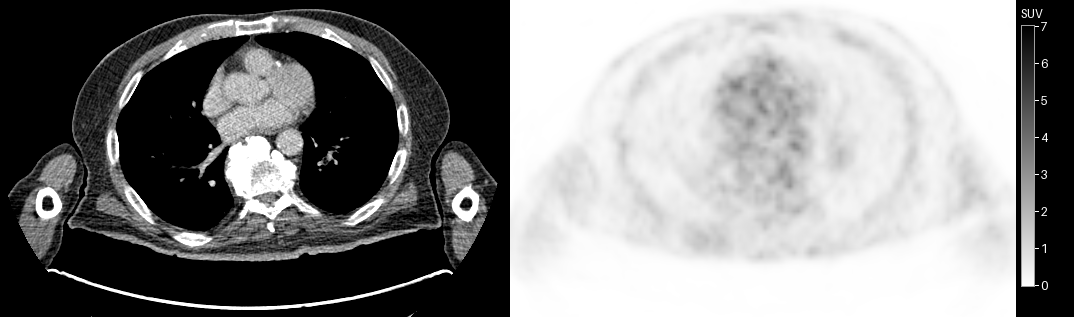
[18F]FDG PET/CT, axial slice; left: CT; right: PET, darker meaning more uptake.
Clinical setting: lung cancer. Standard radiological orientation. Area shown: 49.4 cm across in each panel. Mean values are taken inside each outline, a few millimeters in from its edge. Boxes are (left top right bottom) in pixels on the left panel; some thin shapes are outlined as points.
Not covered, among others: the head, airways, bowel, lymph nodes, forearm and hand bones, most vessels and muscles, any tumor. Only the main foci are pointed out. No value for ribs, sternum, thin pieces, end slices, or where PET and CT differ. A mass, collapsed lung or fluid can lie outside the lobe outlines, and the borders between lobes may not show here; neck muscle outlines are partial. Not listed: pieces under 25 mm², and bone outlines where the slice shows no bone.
Chest.
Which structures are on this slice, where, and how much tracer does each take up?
The left lower lobe is at (299 109 397 212), SUVmean about 0.6. The right lower lobe is at (118 130 232 231), SUVmean about 0.7. Right middle lobe, (116 65 215 138), SUVmean about 0.5. Left upper lobe (256 32 394 129): SUVmean about 0.5. Right upper lobe (161 36 246 71): SUVmean about 0.4. The myocardium is at (266 61 317 111), SUVmean about 1.3. Left atrium (219 95 292 140): SUVmean about 2.3. Right atrium (203 72 228 115): SUVmean about 2.1. The left ventricle is at (267 75 302 104). Right ventricle (239 47 275 74): SUVmean about 2.0. The aorta is at (223 73 262 101) and (276 129 303 155), SUVmean about 2.4. Left deep back muscles (278 210 315 231): SUVmean about 0.8. Right deep back muscles, (233 215 265 235), SUVmean about 1.2. Left humerus, (452 186 478 221), SUVmean about 0.9. Right humerus, (36 187 61 219), SUVmean about 0.6. Sternum: (233 18 270 34). Vertebrae (parts of two levels), (229 142 294 195) and (250 201 289 217) and (267 222 274 231), SUVmean about 1.8. The right ribs are at (164 41 185 58) and (119 73 140 108) and (109 132 118 164) and outline 129,189 134,190 135,194 143,201 154,223 147,220 132,205 126,192 and (239 195 250 218) and (176 233 211 245). The left ribs are at (323 30 351 48) and (372 61 391 91) and (398 107 406 134) and (389 152 405 183) and (288 187 320 215) and outline 380,199 379,206 371,214 362,220 356,221 354,225 344,223 358,210.